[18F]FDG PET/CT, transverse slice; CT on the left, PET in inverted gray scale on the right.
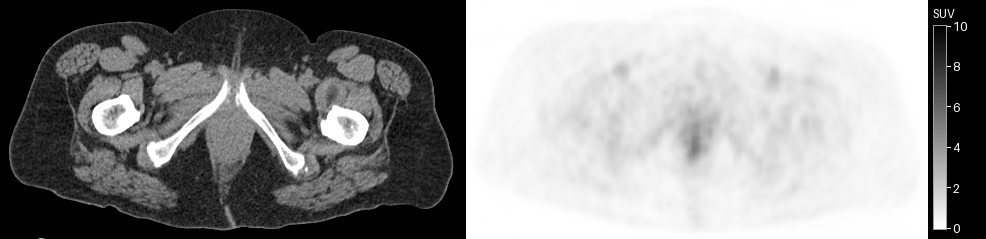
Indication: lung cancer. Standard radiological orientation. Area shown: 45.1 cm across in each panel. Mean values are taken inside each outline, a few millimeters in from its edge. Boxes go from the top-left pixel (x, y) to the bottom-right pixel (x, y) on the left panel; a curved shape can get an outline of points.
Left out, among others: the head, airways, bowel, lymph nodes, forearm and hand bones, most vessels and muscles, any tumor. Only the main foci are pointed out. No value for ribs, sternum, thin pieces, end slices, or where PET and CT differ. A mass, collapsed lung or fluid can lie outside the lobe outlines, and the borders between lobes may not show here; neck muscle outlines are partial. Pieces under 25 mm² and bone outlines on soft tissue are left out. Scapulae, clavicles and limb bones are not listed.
Pelvis.
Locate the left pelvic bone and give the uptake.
Outline (241, 82) (249, 101) (264, 115) (283, 144) (290, 151) (303, 155) (303, 165) (297, 173) (285, 167) (272, 140) (242, 106) (236, 104) (236, 92); mean SUV 1.4.
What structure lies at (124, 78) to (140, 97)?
Right iliopsoas muscle, mean SUV 1.3.
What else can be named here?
Right gluteus maximus: (75, 148) to (174, 205); mean SUV 0.7
Left iliopsoas muscle: (318, 88) to (326, 101)
Left gluteus maximus: (278, 155) to (383, 207); mean SUV 0.7
Right pelvic bone: outline (225, 82) (229, 89) (226, 99) (181, 138) (167, 161) (155, 165) (147, 146) (151, 142) (163, 142) (180, 131) (196, 112) (215, 99); mean SUV 1.4
There is also increased uptake at (225, 137) to (232, 154) (SUV up to 5.3 here).